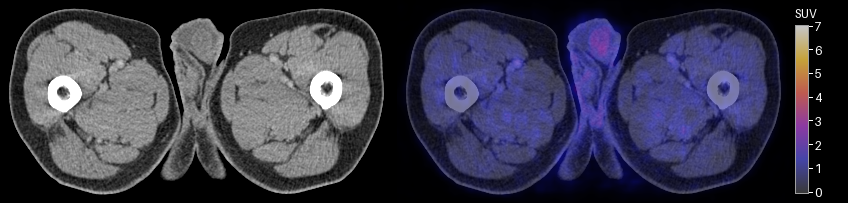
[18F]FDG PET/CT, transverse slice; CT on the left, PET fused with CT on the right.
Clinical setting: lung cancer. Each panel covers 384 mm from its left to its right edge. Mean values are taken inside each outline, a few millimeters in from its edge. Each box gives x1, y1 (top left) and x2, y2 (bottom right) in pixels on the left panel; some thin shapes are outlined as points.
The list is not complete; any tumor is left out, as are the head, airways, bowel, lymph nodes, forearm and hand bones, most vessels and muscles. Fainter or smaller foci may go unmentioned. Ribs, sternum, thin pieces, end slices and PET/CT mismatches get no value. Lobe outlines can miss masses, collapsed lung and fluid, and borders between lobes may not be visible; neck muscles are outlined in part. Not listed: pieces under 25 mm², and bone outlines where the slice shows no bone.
Level of the upper thighs, below the pelvic bones.
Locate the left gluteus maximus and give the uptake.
At x1=285 y1=129 x2=335 y2=173; SUVmean 0.7.
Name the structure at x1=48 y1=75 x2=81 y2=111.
Right femur, SUVmean 0.7.
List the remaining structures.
Left femur: x1=310 y1=70 x2=342 y2=108; SUVmean 0.8
Right gluteus maximus: x1=56 y1=132 x2=109 y2=174; SUVmean 0.7